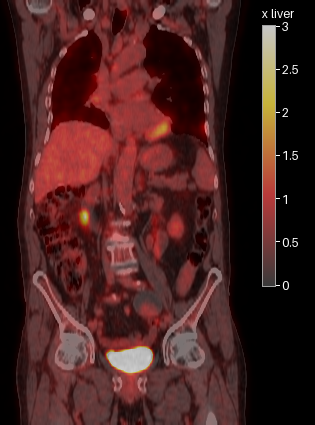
PET/CT with FDG, coronal slice; PET fused with CT.
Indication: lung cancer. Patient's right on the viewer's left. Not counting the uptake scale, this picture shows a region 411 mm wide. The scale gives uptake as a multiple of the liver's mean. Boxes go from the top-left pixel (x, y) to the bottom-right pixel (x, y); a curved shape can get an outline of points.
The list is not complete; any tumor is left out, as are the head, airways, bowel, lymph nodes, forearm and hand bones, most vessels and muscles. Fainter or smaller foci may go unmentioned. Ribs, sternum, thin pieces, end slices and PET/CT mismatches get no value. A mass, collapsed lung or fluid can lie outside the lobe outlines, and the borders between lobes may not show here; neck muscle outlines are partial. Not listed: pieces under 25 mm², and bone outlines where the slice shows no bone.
The plane lies in the middle of the trunk.
[{"structure": "left adrenal gland", "location": "(136, 178) to (141, 190)"}, {"structure": "urinary bladder", "location": "(109, 347) to (150, 365)", "uptake": "peak above 3 times the liver's mean, the top of the scale"}, {"structure": "left kidney", "location": "(168, 216) to (182, 236)", "uptake": "mean uptake 1.1 times the liver's"}, {"structure": "liver", "location": "(34, 122) to (110, 202) and (112, 150) to (116, 155)", "uptake": "mean uptake on this slice 1.0 times the whole liver's mean"}, {"structure": "left lower lobe", "location": "(181, 125) to (205, 143)"}, {"structure": "right lower lobe", "location": "(72, 112) to (107, 127) and (52, 122) to (58, 127) and (62, 119) to (70, 121)"}, {"structure": "right middle lobe", "location": "(53, 94) to (99, 121)", "uptake": "mean uptake 0.5 times the liver's"}, {"structure": "left upper lobe", "location": "(144, 28) to (203, 130)", "uptake": "mean uptake 0.2 times the liver's"}, {"structure": "right upper lobe", "location": "(53, 31) to (101, 99)", "uptake": "mean uptake 0.4 times the liver's"}, {"structure": "pancreas", "location": "(152, 175) to (185, 190)", "uptake": "mean uptake 0.6 times the liver's"}, {"structure": "spleen", "location": "(192, 150) to (212, 190)", "uptake": "mean uptake 0.7 times the liver's"}, {"structure": "stomach", "location": "(141, 144) to (172, 171)", "uptake": "mean uptake 0.8 times the liver's"}, {"structure": "myocardium", "location": "(146, 112) to (170, 140)"}, {"structure": "left atrium", "location": "(112, 97) to (153, 130)", "uptake": "mean uptake 0.8 times the liver's"}, {"structure": "right atrium", "location": "(111, 122) to (123, 130)"}, {"structure": "left ventricle", "location": "(146, 116) to (160, 130)"}, {"structure": "aorta", "location": "(114, 144) to (135, 215) and (112, 44) to (144, 77)", "uptake": "mean uptake 0.8 times the liver's"}, {"structure": "left iliac artery", "location": "(134, 281) to (144, 290)"}, {"structure": "left external iliac artery", "location": "(164, 316) to (167, 321)"}, {"structure": "right iliac artery", "location": "(106, 294) to (120, 302)"}, {"structure": "left iliac vein", "location": "(116, 275) to (133, 286)"}, {"structure": "left external iliac vein", "location": "(160, 322) to (165, 330)"}, {"structure": "right common iliac vein", "location": "(105, 272) to (113, 283)"}, {"structure": "right iliac vein", "location": "(90, 322) to (96, 330)"}, {"structure": "inferior vena cava", "location": "outline (111, 128) (113, 131) (125, 131) (128, 128) (128, 133) (125, 134) (123, 140) (118, 141) (117, 149) (113, 149) (110, 155) (107, 156) (107, 165) (104, 165) (103, 159) (113, 136) and (103, 175) to (107, 211) and (102, 247) to (108, 268)"}, {"structure": "pulmonary artery", "location": "(111, 72) to (145, 96)", "uptake": "mean uptake 0.8 times the liver's"}, {"structure": "left gluteus medius", "location": "(215, 287) to (230, 343)", "uptake": "mean uptake 0.3 times the liver's"}, {"structure": "right gluteus medius", "location": "(28, 287) to (40, 349)", "uptake": "mean uptake 0.3 times the liver's"}, {"structure": "left gluteus minimus", "location": "(202, 297) to (218, 346)", "uptake": "mean uptake 0.3 times the liver's"}, {"structure": "right gluteus minimus", "location": "(39, 294) to (54, 352)", "uptake": "mean uptake 0.3 times the liver's"}, {"structure": "left iliopsoas", "location": "outline (146, 259) (154, 262) (154, 265) (164, 275) (173, 303) (186, 303) (187, 300) (194, 300) (204, 281) (200, 296) (197, 297) (190, 308) (186, 309) (184, 315) (175, 324) (169, 324) (168, 309) (165, 308) (152, 290) (145, 271) and (194, 378) to (203, 396)", "uptake": "mean uptake 0.3 times the liver's"}, {"structure": "right iliopsoas", "location": "outline (86, 287) (88, 287) (88, 296) (85, 303) (85, 324) (83, 327) (82, 324) (78, 324) (69, 315) (65, 308) (62, 308) (58, 300) (55, 299) (53, 291) (56, 291) (60, 299) (67, 303) (68, 306) (78, 306) and (58, 375) to (68, 393)", "uptake": "mean uptake 0.3 times the liver's"}, {"structure": "left ilium and acetabulum", "location": "outline (211, 269) (217, 269) (220, 272) (221, 280) (213, 287) (198, 316) (195, 325) (195, 340) (193, 340) (192, 336) (186, 336) (185, 340) (180, 340) (179, 343) (176, 343) (171, 352) (170, 349) (168, 350) (169, 361) (165, 365) (163, 361) (165, 334) (169, 328) (172, 328) (173, 325) (176, 325) (177, 322) (184, 318) (186, 312) (204, 293)", "uptake": "mean uptake 0.4 times the liver's"}, {"structure": "left pubic bone", "location": "(137, 375) to (146, 393)"}, {"structure": "right ilium and acetabulum", "location": "outline (36, 272) (42, 272) (45, 275) (52, 296) (55, 297) (59, 305) (68, 312) (68, 315) (78, 325) (87, 328) (91, 334) (94, 353) (93, 361) (90, 361) (89, 353) (85, 352) (82, 346) (77, 346) (76, 343) (63, 343) (61, 340) (59, 322) (53, 315) (48, 300) (34, 283) (33, 275)", "uptake": "mean uptake 0.4 times the liver's"}, {"structure": "right pubic bone", "location": "(113, 375) to (121, 390)"}, {"structure": "left clavicle", "location": "(153, 6) to (164, 18)"}, {"structure": "right clavicle", "location": "(84, 9) to (93, 18)"}, {"structure": "left femur", "location": "(171, 337) to (204, 368) and (206, 409) to (216, 424)", "uptake": "mean uptake 0.1 times the liver's"}, {"structure": "right femur", "location": "(55, 337) to (87, 371)", "uptake": "mean uptake 0.2 times the liver's"}, {"structure": "left humerus", "location": "(207, 0) to (219, 5)"}, {"structure": "right humerus", "location": "(27, 0) to (51, 15)", "uptake": "mean uptake 0.2 times the liver's"}, {"structure": "vertebrae (parts of three levels)", "location": "(124, 222) to (129, 224) and (110, 234) to (126, 240) and (108, 244) to (135, 265) and (119, 269) to (135, 274)", "uptake": "mean uptake 0.6 times the liver's"}, {"structure": "right ribs", "location": "(75, 31) to (86, 40) and (59, 47) to (65, 55) and (51, 69) to (55, 77) and (48, 84) to (52, 93) and (45, 97) to (50, 108) and (48, 112) to (51, 124) and (45, 131) to (48, 140) and (34, 153) to (39, 165) and (30, 181) to (33, 193) and (30, 209) to (33, 218)"}, {"structure": "left ribs", "location": "(157, 25) to (167, 30) and (184, 37) to (190, 46) and (195, 50) to (200, 58) and (201, 66) to (206, 77) and (203, 84) to (208, 93) and (204, 103) to (208, 111) and (205, 122) to (208, 136) and (209, 147) to (213, 158) and (215, 175) to (217, 186) and (212, 209) to (216, 218)"}]
There is also increased uptake at (81, 212) to (87, 221) (peak uptake 2.8 times the liver's mean).